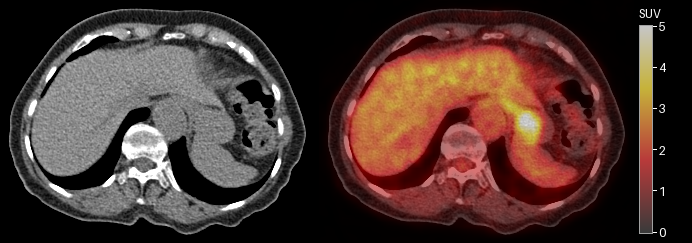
[18F]FDG PET/CT, axial slice; left: CT; right: fused PET/CT.
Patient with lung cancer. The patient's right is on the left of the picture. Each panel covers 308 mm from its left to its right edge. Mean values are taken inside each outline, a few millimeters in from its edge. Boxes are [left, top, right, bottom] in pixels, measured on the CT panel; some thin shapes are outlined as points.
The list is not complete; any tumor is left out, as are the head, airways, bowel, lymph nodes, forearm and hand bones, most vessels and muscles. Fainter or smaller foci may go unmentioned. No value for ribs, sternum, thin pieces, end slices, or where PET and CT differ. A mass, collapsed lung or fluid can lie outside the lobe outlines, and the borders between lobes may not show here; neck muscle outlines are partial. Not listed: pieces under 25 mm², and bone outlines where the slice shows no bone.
Lower chest and upper abdomen.
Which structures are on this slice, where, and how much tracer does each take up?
[{"structure": "liver", "location": "[33, 46, 218, 174]", "uptake": "SUVmean about 2.6"}, {"structure": "left lower lobe", "location": "outline 182,138 192,166 215,186 237,189 257,183 267,173 268,177 255,191 235,202 205,202 179,186 173,174 169,150", "uptake": "SUVmean about 0.7"}, {"structure": "right lower lobe", "location": "outline 138,109 148,109 148,115 132,123 123,133 114,168 104,182 86,188 65,188 45,174 72,176 94,166 109,149 127,115", "uptake": "SUVmean about 0.8"}, {"structure": "right middle lobe", "location": "outline 104,35 112,36 117,40 104,41 91,51 76,55 68,60 73,53 87,46 93,39"}, {"structure": "spleen", "location": "[192, 133, 252, 186]", "uptake": "SUVmean about 2.1"}, {"structure": "stomach", "location": "[193, 109, 234, 143]", "uptake": "SUVmean about 3.5; within 1 cm of its outline or inside it: peak over SUV 5, where the scale ends"}, {"structure": "aorta", "location": "[153, 101, 186, 140]", "uptake": "SUVmean about 2.1"}, {"structure": "inferior vena cava", "location": "[125, 93, 149, 108]", "uptake": "SUVmean about 2.0"}, {"structure": "left deep back muscles", "location": "[147, 186, 203, 218]", "uptake": "SUVmean about 0.9"}, {"structure": "right deep back muscles", "location": "[84, 183, 137, 211]", "uptake": "SUVmean about 1.1"}, {"structure": "vertebrae (parts of three levels)", "location": "[129, 124, 155, 132] and [118, 141, 168, 186] and [138, 198, 143, 203]"}, {"structure": "right ribs", "location": "[73, 36, 91, 51] and [45, 69, 55, 81] and [28, 101, 35, 115] and [25, 136, 32, 160] and [104, 176, 114, 185] and [50, 184, 71, 197]"}, {"structure": "left ribs", "location": "[247, 55, 252, 63] and [272, 86, 278, 100] and [278, 119, 281, 134] and [272, 159, 280, 177] and [165, 164, 180, 190] and [221, 201, 243, 209]"}]